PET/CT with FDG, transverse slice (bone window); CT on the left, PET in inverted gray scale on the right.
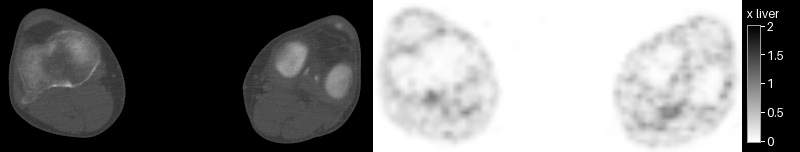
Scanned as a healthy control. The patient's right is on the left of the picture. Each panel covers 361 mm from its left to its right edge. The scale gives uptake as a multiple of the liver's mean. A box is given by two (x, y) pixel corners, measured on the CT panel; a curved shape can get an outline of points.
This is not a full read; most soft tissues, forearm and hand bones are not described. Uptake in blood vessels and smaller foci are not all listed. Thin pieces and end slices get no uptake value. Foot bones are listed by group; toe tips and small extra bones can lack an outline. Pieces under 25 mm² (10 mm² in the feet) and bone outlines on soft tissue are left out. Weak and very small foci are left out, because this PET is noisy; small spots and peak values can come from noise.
Knee region.
On this slice:
Left femur: (273, 40)-(309, 81) and (322, 62)-(351, 101); mean uptake 0.1 times the liver's
Right fibula: (21, 93)-(38, 103)
Left patella: (336, 22)-(342, 28)
Left tibia: (313, 75)-(318, 83)
Right tibia: (18, 29)-(99, 93); mean uptake 0.1 times the liver's